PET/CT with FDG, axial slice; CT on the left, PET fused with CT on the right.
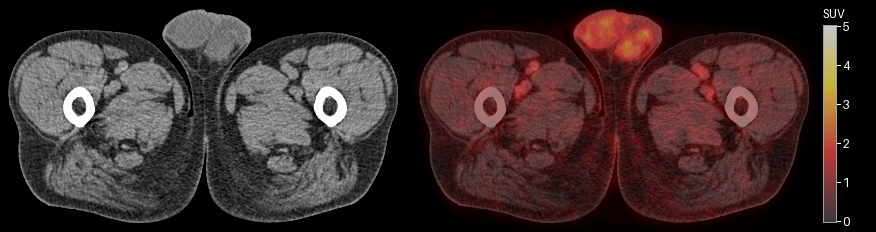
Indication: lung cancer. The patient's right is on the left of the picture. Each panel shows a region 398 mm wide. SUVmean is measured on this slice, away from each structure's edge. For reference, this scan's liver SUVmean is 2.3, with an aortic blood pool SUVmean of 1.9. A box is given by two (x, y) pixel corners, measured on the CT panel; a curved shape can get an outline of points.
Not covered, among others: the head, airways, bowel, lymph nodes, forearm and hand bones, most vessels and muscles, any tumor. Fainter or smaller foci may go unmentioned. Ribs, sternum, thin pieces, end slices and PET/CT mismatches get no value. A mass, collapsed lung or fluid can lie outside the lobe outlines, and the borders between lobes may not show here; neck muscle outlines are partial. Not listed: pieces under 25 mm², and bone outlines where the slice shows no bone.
Level of the upper thighs, below the pelvic bones.
Structures:
Left gluteus maximus: (278, 145)-(343, 201); SUVmean 0.5
Right gluteus maximus: (55, 146)-(131, 201); SUVmean 0.5
Left femur: (314, 86)-(346, 126); SUVmean 0.8
Right femur: (63, 86)-(94, 127); SUVmean 0.7